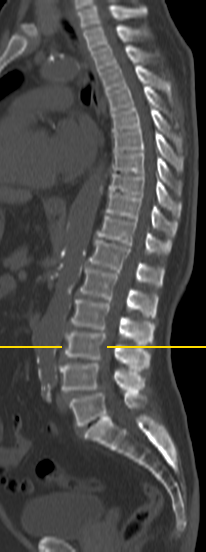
Sagittal CT along the spine; the yellow line, broken over the vertebra, marks the level of the next picture.
Level: L3.
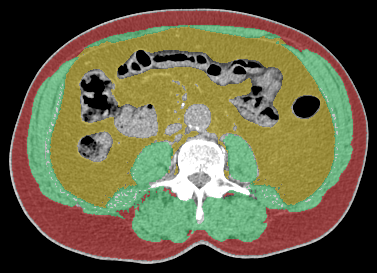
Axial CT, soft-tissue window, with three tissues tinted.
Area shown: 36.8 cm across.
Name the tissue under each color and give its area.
Red: subcutaneous fat, 159 cm²
Yellow: visceral fat, 234 cm²
Green: skeletal muscle, 162 cm²